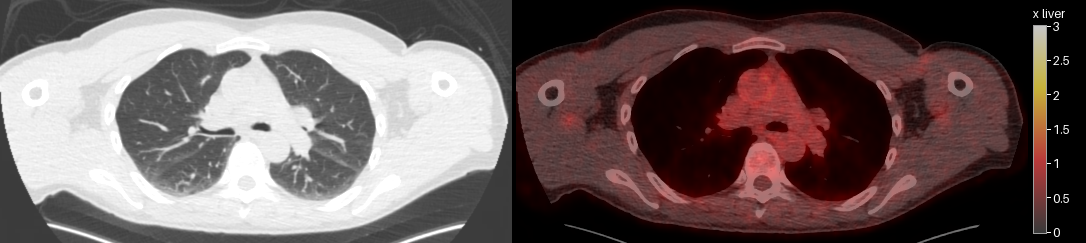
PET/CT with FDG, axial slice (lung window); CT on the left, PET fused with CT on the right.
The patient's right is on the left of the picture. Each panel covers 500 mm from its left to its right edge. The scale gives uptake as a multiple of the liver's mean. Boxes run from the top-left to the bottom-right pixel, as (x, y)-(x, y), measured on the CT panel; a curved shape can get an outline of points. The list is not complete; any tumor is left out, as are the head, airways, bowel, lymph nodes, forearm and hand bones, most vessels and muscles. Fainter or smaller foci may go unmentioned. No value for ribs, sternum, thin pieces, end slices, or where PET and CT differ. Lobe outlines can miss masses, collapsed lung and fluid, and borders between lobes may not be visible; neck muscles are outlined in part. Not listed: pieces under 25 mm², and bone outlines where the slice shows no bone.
Chest.
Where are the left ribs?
At (312, 49)-(330, 62) and (360, 80)-(374, 99) and (377, 115)-(384, 134) and (371, 149)-(379, 167) and (264, 171)-(274, 185) and outline (357, 186) (359, 186) (359, 191) (347, 204) (334, 210) (320, 208) (325, 208) (332, 200).
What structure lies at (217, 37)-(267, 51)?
Sternum.
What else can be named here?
Pulmonary artery: outline (266, 77) (276, 84) (280, 100) (305, 135) (305, 142) (300, 147) (265, 116) (231, 120) (232, 115) (255, 95) (258, 83); mean uptake 0.8 times the liver's
Right ribs: (158, 44)-(180, 59) and (115, 77)-(130, 91) and (106, 104)-(114, 123) and (111, 132)-(120, 151) and (220, 171)-(228, 183) and outline (132, 172) (140, 175) (160, 197) (170, 202) (158, 202) (144, 193) (132, 177)
Vertebrae (parts of two levels): (220, 143)-(277, 202) and (240, 209)-(247, 216); mean uptake 0.9 times the liver's
Left scapula: outline (392, 174) (399, 178) (397, 185) (379, 193) (364, 208) (354, 213) (353, 211) (367, 200) (378, 185)
Right humerus: (22, 79)-(47, 106); mean uptake 0.2 times the liver's
Right lower lobe: (152, 136)-(238, 196); mean uptake 0.3 times the liver's
Left lower lobe: (270, 148)-(358, 199); mean uptake 0.3 times the liver's
Left upper lobe: (261, 51)-(374, 172); mean uptake 0.2 times the liver's
Aorta: (222, 70)-(257, 102) and (259, 131)-(289, 161); mean uptake 0.8 times the liver's
Right deep back muscles: (203, 198)-(239, 219); mean uptake 0.5 times the liver's
Left deep back muscles: (251, 200)-(287, 220); mean uptake 0.5 times the liver's
Right upper lobe: (116, 51)-(248, 182); mean uptake 0.2 times the liver's
Left humerus: (432, 71)-(456, 96); mean uptake 0.3 times the liver's
Right scapula: outline (93, 169) (106, 171) (141, 207) (133, 205) (112, 186) (97, 182) (90, 173)